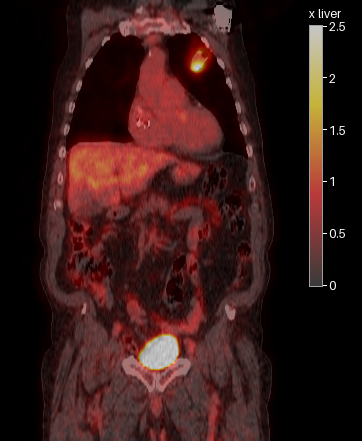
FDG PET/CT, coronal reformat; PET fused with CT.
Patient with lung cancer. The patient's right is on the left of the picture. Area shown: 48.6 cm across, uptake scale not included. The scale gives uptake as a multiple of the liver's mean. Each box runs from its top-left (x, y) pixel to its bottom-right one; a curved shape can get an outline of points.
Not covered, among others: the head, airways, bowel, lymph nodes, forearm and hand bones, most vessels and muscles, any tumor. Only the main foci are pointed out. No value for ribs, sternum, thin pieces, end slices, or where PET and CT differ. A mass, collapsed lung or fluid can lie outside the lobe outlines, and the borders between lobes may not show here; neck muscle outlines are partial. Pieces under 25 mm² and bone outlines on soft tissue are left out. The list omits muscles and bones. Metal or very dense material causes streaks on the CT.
The plane lies in the middle of the trunk.
[{"structure": "urinary bladder", "location": "(143, 338) to (176, 368)", "uptake": "peak over 2.5 x liver, where the scale ends"}, {"structure": "gallbladder", "location": "(75, 197) to (101, 215)", "uptake": "mean uptake 0.4 times the liver's"}, {"structure": "liver", "location": "(68, 141) to (178, 212)", "uptake": "here 0.9 times the whole liver's mean"}, {"structure": "left lower lobe", "location": "(229, 131) to (241, 140)"}, {"structure": "right lower lobe", "location": "(92, 134) to (127, 140)"}, {"structure": "right middle lobe", "location": "(67, 94) to (133, 146)", "uptake": "mean uptake 0.2 times the liver's"}, {"structure": "left upper lobe", "location": "outline (177, 34) (195, 34) (195, 37) (203, 44) (203, 46) (196, 46) (195, 49) (191, 49) (187, 59) (187, 68) (193, 75) (199, 75) (200, 72) (204, 72) (210, 59) (214, 56) (218, 68) (221, 69) (225, 87) (230, 91) (239, 128) (239, 130) (232, 131) (228, 140) (241, 141) (243, 138) (245, 155) (244, 152) (232, 152) (231, 149) (224, 149) (226, 143) (225, 131) (218, 116) (212, 112) (211, 108) (204, 105) (191, 90) (188, 90) (175, 72) (172, 71) (171, 63) (169, 62) (171, 53) (168, 49) (168, 41) (171, 38) (176, 38)", "uptake": "mean uptake 0.2 times the liver's"}, {"structure": "right upper lobe", "location": "(79, 34) to (143, 96)", "uptake": "mean uptake 0.2 times the liver's"}, {"structure": "pancreas", "location": "(131, 197) to (167, 221)", "uptake": "mean uptake 0.4 times the liver's"}, {"structure": "stomach", "location": "(171, 163) to (200, 184) and (116, 206) to (128, 215)", "uptake": "mean uptake 0.7 times the liver's"}, {"structure": "myocardium", "location": "outline (182, 106) (203, 106) (204, 109) (209, 109) (209, 112) (215, 116) (222, 128) (221, 143) (214, 146) (209, 152) (180, 152) (179, 149) (176, 149) (174, 144) (171, 143) (167, 125) (178, 124) (177, 113)", "uptake": "mean uptake 0.6 times the liver's"}, {"structure": "right atrium", "location": "(127, 97) to (161, 146)", "uptake": "mean uptake 0.7 times the liver's"}, {"structure": "left ventricle", "location": "(179, 113) to (217, 146) and (170, 116) to (177, 124)", "uptake": "mean uptake 0.7 times the liver's"}, {"structure": "right ventricle", "location": "(155, 125) to (173, 149)", "uptake": "mean uptake 0.6 times the liver's"}, {"structure": "aorta", "location": "(138, 50) to (172, 118)", "uptake": "mean uptake 0.7 times the liver's"}, {"structure": "left external iliac or femoral artery", "location": "(185, 338) to (195, 346)"}, {"structure": "right iliac artery", "location": "(112, 325) to (119, 337)"}, {"structure": "left external iliac or femoral vein", "location": "(185, 344) to (193, 356)"}, {"structure": "right external iliac or femoral vein", "location": "(117, 344) to (123, 356)"}, {"structure": "main pulmonary artery", "location": "(163, 78) to (187, 108)", "uptake": "mean uptake 0.7 times the liver's"}]
Focal uptake in the left lung field, in or next to the left upper lobe, at (190, 59) to (204, 71): peak over 2.5 x liver, where the scale ends.